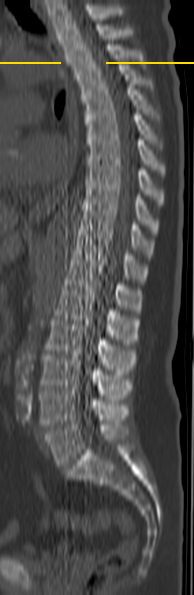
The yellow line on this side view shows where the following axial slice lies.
The line runs through the body of T3.
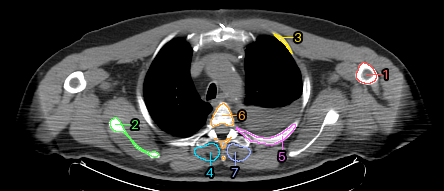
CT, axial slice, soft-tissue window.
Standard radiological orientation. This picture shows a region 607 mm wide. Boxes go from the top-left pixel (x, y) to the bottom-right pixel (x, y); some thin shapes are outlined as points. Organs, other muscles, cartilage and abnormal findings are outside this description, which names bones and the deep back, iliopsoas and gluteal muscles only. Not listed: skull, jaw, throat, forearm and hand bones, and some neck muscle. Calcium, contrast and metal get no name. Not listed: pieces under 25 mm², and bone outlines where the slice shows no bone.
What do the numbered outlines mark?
1: left humerus
2: right scapula
3: left 2nd rib
4: right deep back muscles
5: left 4th rib
6: T3 vertebra
7: left deep back muscles
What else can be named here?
Part of T4: (227, 130) to (248, 146) and (197, 130) to (215, 146)
Left 3rd rib: (303, 80) to (309, 106)
Right 2nd rib: (153, 35) to (173, 57)
Right 3rd rib: (139, 98) to (152, 126)
Right 4th rib: outline (209, 124) (209, 130) (202, 134) (191, 145) (178, 145) (172, 143) (180, 139) (193, 137) (203, 131)
Sternum: (199, 26) to (245, 45)
Right humerus: (65, 71) to (86, 92)
Left scapula: outline (330, 109) (334, 109) (337, 112) (336, 120) (332, 123) (326, 123) (318, 135) (304, 149) (294, 155) (290, 155) (291, 151) (304, 147) (319, 132)